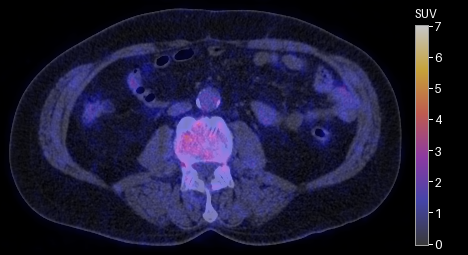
PET/CT with FDG, axial view; PET fused with CT.
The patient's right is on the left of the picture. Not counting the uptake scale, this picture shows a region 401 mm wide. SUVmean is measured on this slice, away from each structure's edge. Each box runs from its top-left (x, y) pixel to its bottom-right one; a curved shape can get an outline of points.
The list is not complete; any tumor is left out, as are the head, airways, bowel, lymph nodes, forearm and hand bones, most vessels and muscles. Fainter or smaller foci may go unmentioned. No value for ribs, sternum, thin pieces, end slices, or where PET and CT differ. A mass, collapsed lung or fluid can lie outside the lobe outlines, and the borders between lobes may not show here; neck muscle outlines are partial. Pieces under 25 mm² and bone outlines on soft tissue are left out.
The slice passes through the abdomen.
Aorta, (197, 88) to (219, 110), SUVmean 1.6. Inferior vena cava: (168, 102) to (191, 115). The left deep back muscles are at (217, 179) to (281, 224), SUVmean 0.7. Right deep back muscles (129, 183) to (201, 225): SUVmean 0.7. Left psoas, (232, 122) to (264, 168), SUVmean 0.9. Right psoas, (142, 126) to (173, 171), SUVmean 0.8. Vertebrae (parts of two levels) (175, 117) to (233, 190) and (212, 176) to (225, 188) and (189, 177) to (204, 192) and (203, 191) to (216, 221): SUVmean 2.2.